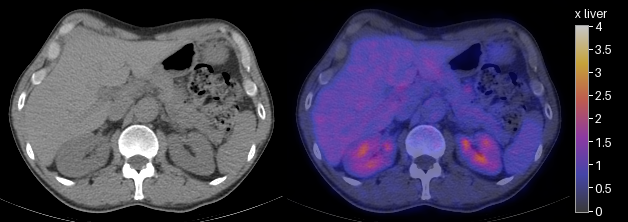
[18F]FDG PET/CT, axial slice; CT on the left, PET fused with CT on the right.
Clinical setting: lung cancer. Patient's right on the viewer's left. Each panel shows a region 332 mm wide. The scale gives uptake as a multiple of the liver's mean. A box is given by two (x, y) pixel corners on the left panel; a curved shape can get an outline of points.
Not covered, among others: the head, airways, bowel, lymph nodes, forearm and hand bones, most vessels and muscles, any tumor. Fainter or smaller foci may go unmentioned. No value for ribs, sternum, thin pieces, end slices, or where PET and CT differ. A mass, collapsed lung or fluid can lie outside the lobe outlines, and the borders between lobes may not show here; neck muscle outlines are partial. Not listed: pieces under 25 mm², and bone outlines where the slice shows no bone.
Abdomen.
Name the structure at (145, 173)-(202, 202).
Left paraspinal muscles, about 0.4 x liver.
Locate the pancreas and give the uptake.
At (149, 75)-(173, 108); about 0.8 x liver.
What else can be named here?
Left ribs: (258, 105)-(264, 118) and (248, 146)-(254, 160) and (210, 177)-(225, 184)
Right ribs: (18, 93)-(24, 109) and (27, 144)-(33, 158) and (56, 177)-(73, 185)
Right psoas muscle: (115, 152)-(118, 161)
Vertebrae (parts of two levels): (119, 125)-(157, 158) and (147, 163)-(155, 175) and (123, 164)-(128, 176) and (127, 169)-(150, 199); about 0.9 x liver
Liver: (25, 28)-(187, 164); mean uptake on this slice 1.0 times the whole liver's mean
Stomach with its contents: (156, 43)-(225, 77); about 0.5 x liver
Aorta: (135, 98)-(159, 121); about 0.8 x liver
IVC: (108, 96)-(130, 120); about 0.8 x liver
Right kidney: (56, 133)-(107, 175); about 1.6 x liver
Left kidney: (170, 132)-(214, 173); about 1.5 x liver
Left psoas muscle: (160, 139)-(163, 157)
Right paraspinal muscles: (74, 175)-(133, 202); about 0.4 x liver
Spleen: (216, 110)-(255, 172); about 0.9 x liver
Left adrenal: (165, 117)-(171, 121)
Increased uptake in or close to the left kidney lies at (176, 140)-(181, 147) and (188, 154)-(198, 162); highest among them: up to 2.5 x liver. On PET there is increased uptake at (72, 145)-(79, 155), in or next to the right kidney (up to 2.3 x liver).